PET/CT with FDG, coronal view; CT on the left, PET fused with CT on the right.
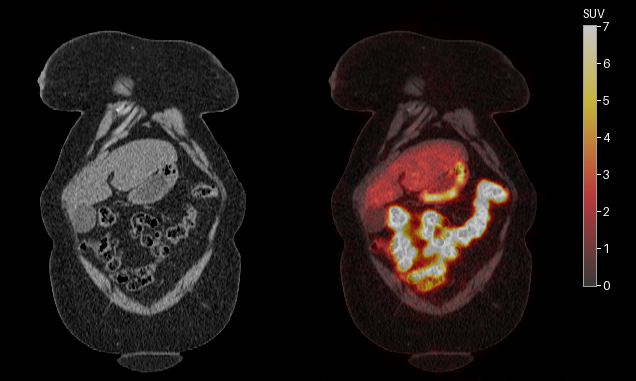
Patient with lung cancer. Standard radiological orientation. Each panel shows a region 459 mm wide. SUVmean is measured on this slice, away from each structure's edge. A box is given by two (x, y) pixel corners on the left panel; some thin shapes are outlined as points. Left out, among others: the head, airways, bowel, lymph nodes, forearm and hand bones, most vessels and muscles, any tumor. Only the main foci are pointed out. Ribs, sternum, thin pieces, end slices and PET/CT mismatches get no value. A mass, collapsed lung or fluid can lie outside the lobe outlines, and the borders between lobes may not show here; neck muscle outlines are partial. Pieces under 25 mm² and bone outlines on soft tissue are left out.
The plane lies in the front part of the trunk.
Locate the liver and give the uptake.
At (64, 139)-(176, 219); SUVmean 2.0.
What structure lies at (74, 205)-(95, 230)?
Gallbladder, SUVmean 1.0, below the liver.
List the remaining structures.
Stomach: (126, 161)-(177, 204); SUVmean 3.5; within 1 cm of its outline or inside it: peak SUV 6.9 in this picture
There is increased uptake outside the named organs at (115, 180)-(215, 282) and (131, 282)-(142, 290) (brightest of these: peak above SUV 7, the top of the scale). Uptake is also increased at (95, 206)-(126, 271) (peak above SUV 7, the top of the scale).